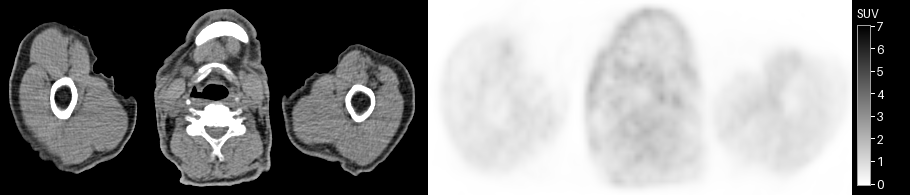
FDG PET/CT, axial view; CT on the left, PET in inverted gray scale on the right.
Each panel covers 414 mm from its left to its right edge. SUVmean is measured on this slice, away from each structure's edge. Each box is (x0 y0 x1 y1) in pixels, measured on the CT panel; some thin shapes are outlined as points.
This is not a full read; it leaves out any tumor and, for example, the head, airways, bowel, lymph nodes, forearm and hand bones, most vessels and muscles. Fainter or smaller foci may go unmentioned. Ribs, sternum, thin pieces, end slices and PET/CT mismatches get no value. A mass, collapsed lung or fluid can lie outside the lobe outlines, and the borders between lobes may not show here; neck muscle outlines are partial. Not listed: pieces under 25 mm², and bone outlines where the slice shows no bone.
Level of the middle cervical spine.
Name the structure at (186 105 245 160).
Cervical vertebra, mean SUV 1.5.
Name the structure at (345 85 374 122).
Left humerus, mean SUV 0.7.
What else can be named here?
Right humerus: (50 78 77 120); mean SUV 0.6